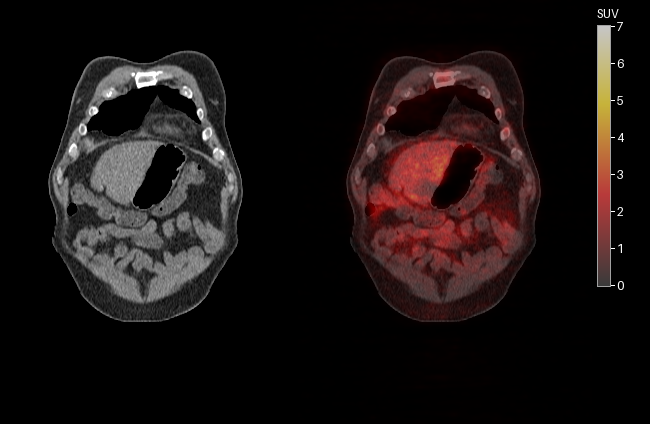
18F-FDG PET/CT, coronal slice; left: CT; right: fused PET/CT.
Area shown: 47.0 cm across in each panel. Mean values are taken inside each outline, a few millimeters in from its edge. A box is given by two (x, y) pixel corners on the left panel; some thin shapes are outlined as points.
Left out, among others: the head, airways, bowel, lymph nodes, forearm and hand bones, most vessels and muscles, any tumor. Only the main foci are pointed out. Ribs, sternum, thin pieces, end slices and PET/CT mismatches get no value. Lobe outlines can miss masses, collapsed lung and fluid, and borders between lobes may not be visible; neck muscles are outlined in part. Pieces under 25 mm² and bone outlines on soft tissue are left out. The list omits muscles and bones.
The plane lies in the front part of the trunk.
| Structure | Location | Uptake |
|---|---|---|
| liver | (90, 141)-(162, 203) | SUVmean 2.1 |
| right middle lobe | (88, 99)-(151, 134) | SUVmean 0.3 |
| left upper lobe | outline (159, 86) (176, 90) (179, 96) (189, 99) (193, 103) (198, 121) (184, 110) (175, 108) (160, 98) (157, 91) | - |
| right upper lobe | (118, 86)-(155, 100) | - |
| stomach | (130, 144)-(186, 209) | SUVmean 0.3 |
| right ventricle | (164, 124)-(170, 128) | - |